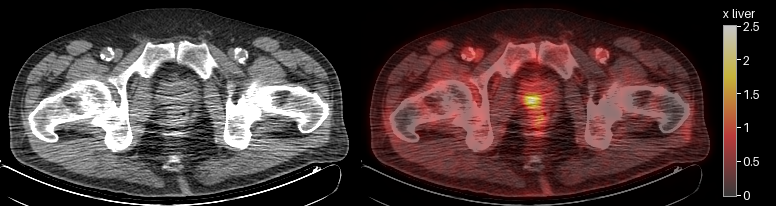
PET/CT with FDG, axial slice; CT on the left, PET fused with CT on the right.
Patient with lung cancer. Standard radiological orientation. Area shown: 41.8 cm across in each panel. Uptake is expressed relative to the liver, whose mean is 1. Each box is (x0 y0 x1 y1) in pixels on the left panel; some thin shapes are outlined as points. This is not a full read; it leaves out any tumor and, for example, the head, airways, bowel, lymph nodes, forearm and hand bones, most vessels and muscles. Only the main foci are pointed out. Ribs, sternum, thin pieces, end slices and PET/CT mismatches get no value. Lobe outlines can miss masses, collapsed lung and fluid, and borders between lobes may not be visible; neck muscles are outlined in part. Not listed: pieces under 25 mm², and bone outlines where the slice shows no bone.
Pelvic level.
Left femoral artery at (235 49 247 62). Right femoral artery: (101 48 112 60). Left femoral vein at (228 49 235 59). Right femoral vein at (114 49 122 59). Left gluteus maximus, (198 137 323 183), mean uptake 0.3 times the liver's. Right gluteus maximus (37 141 158 185): mean uptake 0.3 times the liver's. Left iliopsoas, (253 57 285 79), mean uptake 0.3 times the liver's. The right iliopsoas is at (71 55 98 73), mean uptake 0.5 times the liver's. The left ischium is at (223 98 259 148), mean uptake 0.4 times the liver's. The left pubic bone is at (178 42 215 78), mean uptake 0.5 times the liver's. The right acetabulum, ischium and pubic bone are at outline 147,43 171,44 173,55 161,59 149,76 134,72 126,81 125,97 131,140 126,147 114,151 105,143 105,131 92,122 120,105 121,96 111,78 119,76 131,66 140,57, mean uptake 0.5 times the liver's. The coccyx or lowest sacrum is at (165 159 176 168). Left femur (243 80 328 132): mean uptake 0.2 times the liver's. Right femur, (29 78 112 141), mean uptake 0.4 times the liver's.
Further areas of uptake in the abdomen or pelvis: (167 97 173 103); peak uptake 2.3 times the liver's mean.